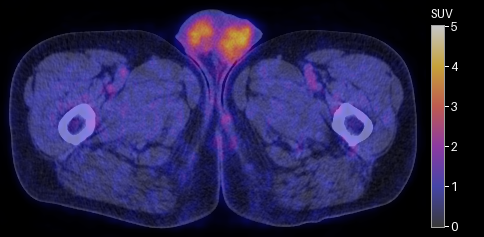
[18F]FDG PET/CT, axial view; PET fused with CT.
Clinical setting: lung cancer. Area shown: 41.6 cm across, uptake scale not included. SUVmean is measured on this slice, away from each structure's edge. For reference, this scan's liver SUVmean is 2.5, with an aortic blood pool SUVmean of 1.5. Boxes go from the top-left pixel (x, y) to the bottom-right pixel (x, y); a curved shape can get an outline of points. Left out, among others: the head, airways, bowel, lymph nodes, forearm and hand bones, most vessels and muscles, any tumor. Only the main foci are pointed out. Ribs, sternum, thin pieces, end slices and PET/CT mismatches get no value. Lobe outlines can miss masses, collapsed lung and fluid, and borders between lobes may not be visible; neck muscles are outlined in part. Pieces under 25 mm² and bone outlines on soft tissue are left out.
Upper thighs.
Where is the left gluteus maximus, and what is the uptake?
At (279, 154) to (364, 204); SUVmean 0.6.
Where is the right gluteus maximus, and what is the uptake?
At (65, 153) to (167, 209); SUVmean 0.6.
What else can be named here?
Left femur: (333, 103) to (372, 145); SUVmean 1.0
Right femur: (58, 103) to (94, 144); SUVmean 1.0